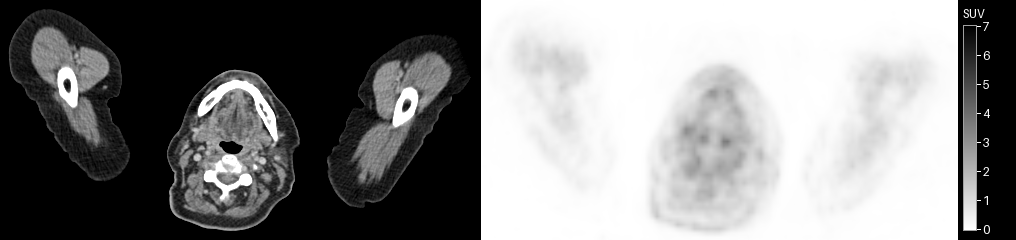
FDG PET/CT, axial view; left: CT; right: PET, darker meaning more uptake.
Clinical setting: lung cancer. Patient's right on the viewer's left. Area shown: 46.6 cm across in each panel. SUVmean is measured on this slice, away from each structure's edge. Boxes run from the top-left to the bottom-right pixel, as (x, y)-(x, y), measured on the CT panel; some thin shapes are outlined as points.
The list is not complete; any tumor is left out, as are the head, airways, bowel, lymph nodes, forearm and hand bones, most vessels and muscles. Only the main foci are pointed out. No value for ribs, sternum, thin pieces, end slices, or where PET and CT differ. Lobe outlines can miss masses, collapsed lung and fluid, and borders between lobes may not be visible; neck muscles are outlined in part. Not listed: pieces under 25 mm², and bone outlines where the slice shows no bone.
Level of the upper cervical spine.
[{"structure": "left humerus", "location": "(392, 89)-(416, 127)", "uptake": "SUVmean 0.5"}, {"structure": "right humerus", "location": "(58, 67)-(77, 107)", "uptake": "SUVmean 0.5"}, {"structure": "cervical vertebrae (parts of two levels)", "location": "(222, 155)-(237, 163) and (216, 161)-(224, 171) and (233, 163)-(241, 171) and outline (207, 170) (212, 170) (218, 182) (225, 186) (237, 183) (242, 175) (249, 175) (250, 183) (244, 185) (239, 182) (235, 188) (227, 192) (226, 198) (221, 198) (221, 187) (215, 182) (205, 180) (204, 175)"}]